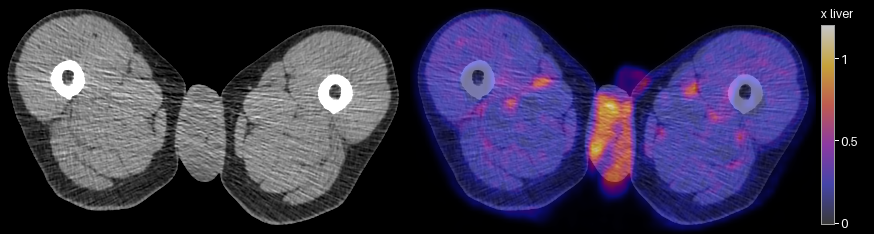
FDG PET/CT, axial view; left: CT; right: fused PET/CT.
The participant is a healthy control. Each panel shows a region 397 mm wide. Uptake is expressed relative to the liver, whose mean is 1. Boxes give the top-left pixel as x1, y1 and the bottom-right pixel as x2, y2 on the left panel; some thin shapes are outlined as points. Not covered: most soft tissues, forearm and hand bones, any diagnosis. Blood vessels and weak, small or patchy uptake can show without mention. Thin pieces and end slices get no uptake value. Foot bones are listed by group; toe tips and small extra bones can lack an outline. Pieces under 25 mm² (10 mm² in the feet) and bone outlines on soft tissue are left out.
The slice passes through the thighs.
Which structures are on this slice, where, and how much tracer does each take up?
Left femur, x1=318 y1=74 x2=352 y2=113, mean uptake 0.1 times the liver's. Right femur, x1=51 y1=60 x2=84 y2=98, mean uptake 0.1 times the liver's.